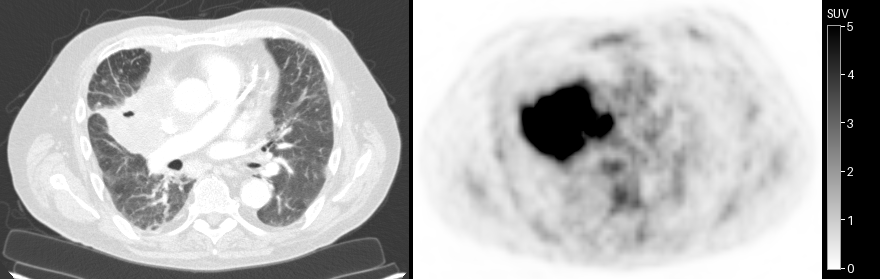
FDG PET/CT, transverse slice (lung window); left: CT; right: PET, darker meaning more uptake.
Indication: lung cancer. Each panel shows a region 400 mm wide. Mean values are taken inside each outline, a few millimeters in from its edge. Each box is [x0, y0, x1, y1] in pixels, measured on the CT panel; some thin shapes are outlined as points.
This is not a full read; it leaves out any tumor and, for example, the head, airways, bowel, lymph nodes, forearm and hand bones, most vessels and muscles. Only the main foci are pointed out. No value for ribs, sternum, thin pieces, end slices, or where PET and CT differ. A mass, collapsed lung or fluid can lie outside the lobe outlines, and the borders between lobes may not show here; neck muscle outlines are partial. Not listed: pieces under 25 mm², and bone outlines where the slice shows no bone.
Thoracic level.
[{"structure": "lower lobe of the left lung", "location": "[256, 157, 326, 227]", "uptake": "mean SUV 0.7"}, {"structure": "lower lobe of the right lung", "location": "[108, 170, 192, 233]", "uptake": "mean SUV 1.0"}, {"structure": "upper lobe of the left lung", "location": "[263, 37, 332, 164]", "uptake": "mean SUV 0.7"}, {"structure": "upper lobe of the right lung", "location": "[87, 48, 151, 186] and [127, 159, 143, 171]", "uptake": "mean SUV 0.7"}, {"structure": "heart muscle", "location": "[256, 87, 265, 101]"}, {"structure": "right atrium", "location": "[156, 79, 168, 92]"}, {"structure": "aorta", "location": "[177, 79, 211, 112] and [241, 179, 269, 207]", "uptake": "mean SUV 1.7"}, {"structure": "pulmonary artery", "location": "outline 221,107 228,113 225,123 202,146 163,163 156,159 156,150 167,139 185,133"}, {"structure": "pulmonary trunk", "location": "[196, 51, 242, 99]", "uptake": "mean SUV 1.4"}, {"structure": "left paraspinal muscles", "location": "[220, 232, 260, 251]", "uptake": "mean SUV 1.2"}, {"structure": "right paraspinal muscles", "location": "[170, 233, 209, 252]", "uptake": "mean SUV 1.0"}, {"structure": "left scapula", "location": "outline 367,152 370,152 370,158 364,170 349,185 341,197 334,199 353,178 358,161"}, {"structure": "right scapula", "location": "outline 55,174 62,175 72,193 93,209 97,216 83,207 68,191 55,188 50,181 50,178"}, {"structure": "sternum", "location": "[174, 32, 224, 48]"}, {"structure": "vertebrae (parts of two levels)", "location": "[193, 177, 232, 212] and [195, 219, 208, 226] and [221, 219, 234, 226] and [193, 222, 235, 243]", "uptake": "mean SUV 2.6"}, {"structure": "right ribs", "location": "[99, 45, 118, 59] and [76, 99, 85, 121] and [81, 137, 89, 158] and [90, 174, 103, 200] and [167, 207, 196, 236] and [113, 216, 139, 238]"}, {"structure": "left ribs", "location": "[312, 45, 332, 79] and [333, 104, 342, 126] and [329, 150, 339, 173] and [303, 197, 323, 227] and [231, 204, 266, 236]"}]
Increased uptake in the chest, right of the midline, next to the upper lobe of the right lung and the pulmonary artery covers [106, 84, 200, 164] (peak above the display maximum of SUV 5). There is a focus of increased uptake in the chest, near the midline (SUV up to 3.5 here), at [191, 163, 207, 172].